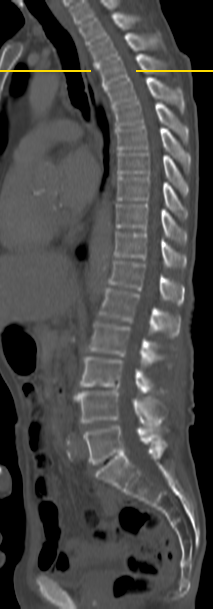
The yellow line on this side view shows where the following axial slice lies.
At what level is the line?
The line crosses the T4 vertebral body.
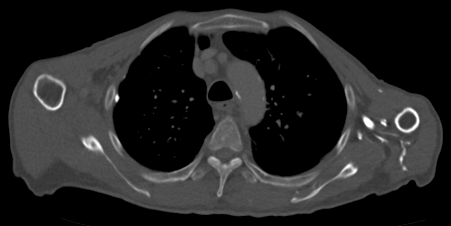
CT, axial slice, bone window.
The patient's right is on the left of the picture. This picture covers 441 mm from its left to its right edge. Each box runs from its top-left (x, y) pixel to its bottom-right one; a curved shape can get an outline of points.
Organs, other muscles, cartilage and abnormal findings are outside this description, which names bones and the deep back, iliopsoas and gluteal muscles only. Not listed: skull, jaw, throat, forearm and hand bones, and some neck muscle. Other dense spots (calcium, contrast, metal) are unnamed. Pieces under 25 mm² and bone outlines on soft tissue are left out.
Labeled structures:
- T4 vertebra: (210, 117) to (241, 151) and outline (208, 160) (218, 160) (222, 164) (241, 161) (240, 165) (233, 168) (224, 180) (220, 196) (218, 196) (218, 189) (221, 177) (219, 172) (208, 163)
- Part of T5: (242, 171) to (255, 182) and (191, 169) to (203, 179) and (230, 158) to (240, 162) and (208, 157) to (217, 160)
- Left 2nd rib: (288, 21) to (317, 46)
- Left 3rd rib: (345, 86) to (354, 108)
- Left 4th rib: (336, 129) to (349, 154)
- Left 5th rib: outline (243, 154) (264, 173) (274, 177) (317, 174) (301, 185) (276, 185) (258, 179) (244, 162)
- Right 2nd rib: (141, 23) to (170, 48)
- Right 3rd rib: (105, 86) to (115, 110)
- Right 4th rib: (110, 132) to (123, 156)
- Right 5th rib: outline (202, 154) (186, 179) (156, 182) (142, 176) (178, 171)
- Sternum: (197, 13) to (264, 28)
- Left humerus: (394, 106) to (419, 133)
- Right humerus: (33, 74) to (65, 111)
- Left scapula: outline (349, 162) (356, 167) (353, 175) (328, 182) (308, 199) (292, 201) (294, 197) (304, 197) (332, 179)
- Right scapula: outline (88, 135) (96, 138) (115, 167) (131, 184) (149, 195) (135, 190) (108, 161) (91, 152) (82, 141) (82, 138)
- Left deep back muscles: (227, 175) to (255, 197)
- Right deep back muscles: (188, 172) to (217, 197)